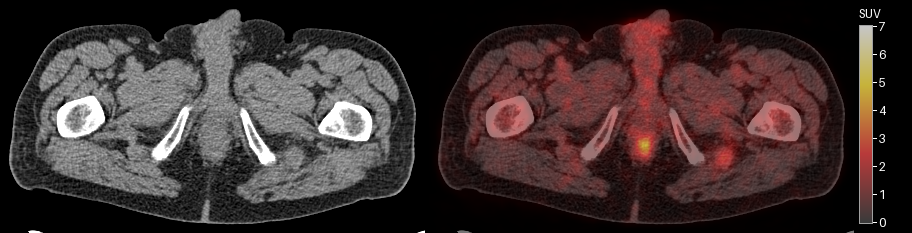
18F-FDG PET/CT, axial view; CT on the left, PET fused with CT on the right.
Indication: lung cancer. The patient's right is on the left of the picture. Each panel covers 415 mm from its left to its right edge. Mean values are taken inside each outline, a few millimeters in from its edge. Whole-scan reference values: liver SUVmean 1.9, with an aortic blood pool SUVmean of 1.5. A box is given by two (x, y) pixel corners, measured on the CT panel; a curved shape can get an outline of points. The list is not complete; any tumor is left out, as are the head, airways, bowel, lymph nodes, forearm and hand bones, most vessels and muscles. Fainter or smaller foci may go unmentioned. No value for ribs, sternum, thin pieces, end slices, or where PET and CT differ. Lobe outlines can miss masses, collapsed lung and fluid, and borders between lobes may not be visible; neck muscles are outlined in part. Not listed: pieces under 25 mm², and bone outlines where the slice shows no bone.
Pelvic level.
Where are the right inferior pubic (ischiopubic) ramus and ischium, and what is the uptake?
Outline (186, 106) (191, 108) (177, 143) (166, 157) (155, 159) (153, 149) (172, 130) (179, 112); SUVmean 1.0.
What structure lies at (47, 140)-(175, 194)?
Right gluteus maximus, SUVmean 0.6.
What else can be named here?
Right iliopsoas: (98, 89)-(106, 99)
Left iliopsoas: (326, 95)-(334, 103)
Left femur: (319, 101)-(372, 141); SUVmean 1.4
Left gluteus maximus: (241, 149)-(377, 200); SUVmean 0.6
Left inferior pubic (ischiopubic) ramus and ischium: outline (241, 108) (248, 114) (255, 133) (274, 155) (272, 162) (263, 164) (250, 147) (239, 114); SUVmean 1.0
Right femur: (56, 96)-(103, 138); SUVmean 1.4
Further areas of uptake in the abdomen or pelvis: (212, 142)-(219, 149); peak SUV 4.8 in this picture.